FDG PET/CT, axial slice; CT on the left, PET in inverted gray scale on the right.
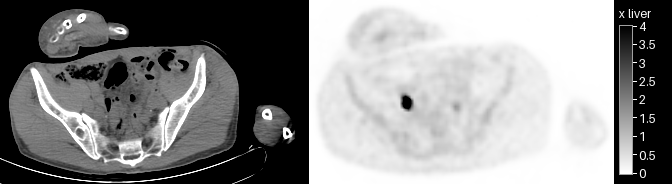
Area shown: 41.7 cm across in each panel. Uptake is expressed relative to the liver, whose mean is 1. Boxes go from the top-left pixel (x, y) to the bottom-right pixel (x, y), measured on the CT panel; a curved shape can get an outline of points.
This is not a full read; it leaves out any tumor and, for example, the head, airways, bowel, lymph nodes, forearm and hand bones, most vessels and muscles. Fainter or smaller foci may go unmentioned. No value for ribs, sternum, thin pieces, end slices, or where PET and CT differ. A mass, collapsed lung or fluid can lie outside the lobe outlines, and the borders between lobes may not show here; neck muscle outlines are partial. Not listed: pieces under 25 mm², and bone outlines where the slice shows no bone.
The slice passes through the pelvis.
| Structure | Location | Uptake |
|---|---|---|
| left iliac artery | (155, 89) to (162, 94) | - |
| right iliac artery | (87, 98) to (92, 102) | - |
| left iliac vein | (150, 94) to (165, 106) | mean uptake 0.7 times the liver's |
| right iliac vein | (84, 102) to (93, 110) | - |
| left deep back muscles | (145, 158) to (154, 164) | - |
| right deep back muscles | (109, 162) to (121, 167) | - |
| left gluteus maximus | (164, 117) to (226, 161) | mean uptake 0.3 times the liver's |
| right gluteus maximus | (27, 138) to (102, 169) | mean uptake 0.3 times the liver's |
| left gluteus medius | outline (218, 62) (227, 68) (232, 77) (234, 85) (232, 102) (228, 110) (220, 116) (187, 127) (195, 112) (219, 85) | mean uptake 0.3 times the liver's |
| right gluteus medius | outline (19, 84) (23, 87) (24, 103) (31, 113) (45, 123) (65, 131) (70, 136) (69, 140) (53, 137) (29, 139) (23, 137) (15, 125) (11, 110) (12, 94) | mean uptake 0.4 times the liver's |
| left gluteus minimus | (193, 59) to (217, 108) | mean uptake 0.3 times the liver's |
| right gluteus minimus | outline (26, 77) (31, 79) (38, 103) (57, 120) (59, 125) (38, 116) (27, 105) (24, 99) | mean uptake 0.4 times the liver's |
| left iliopsoas | (157, 52) to (198, 100) | mean uptake 0.3 times the liver's |
| right iliopsoas | (43, 72) to (89, 111) | mean uptake 0.4 times the liver's |
| left ilium | outline (201, 55) (205, 65) (203, 91) (189, 108) (170, 145) (164, 149) (164, 126) (169, 114) (168, 109) (193, 84) | mean uptake 0.8 times the liver's |
| right ilium | outline (32, 68) (36, 70) (48, 93) (58, 104) (68, 111) (82, 115) (81, 120) (89, 131) (94, 148) (92, 157) (83, 150) (62, 122) (42, 107) (31, 72) | mean uptake 0.8 times the liver's |
| sacrum | outline (164, 110) (167, 112) (163, 124) (163, 149) (159, 155) (150, 154) (134, 165) (116, 159) (104, 161) (101, 156) (98, 156) (90, 129) (83, 119) (87, 116) (96, 122) (98, 132) (107, 141) (105, 148) (116, 155) (120, 151) (119, 143) (125, 141) (139, 140) (141, 149) (148, 150) (154, 141) (150, 132) (158, 124) (159, 115) | mean uptake 0.8 times the liver's |
There is increased uptake outside the named organs at (92, 94) to (103, 110) (peak over 4 x liver, where the scale ends).